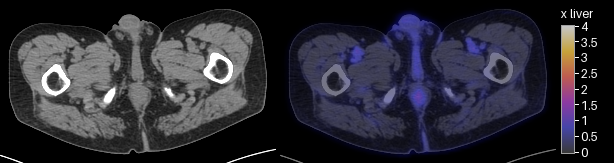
[18F]FDG PET/CT, transverse slice; CT on the left, PET fused with CT on the right.
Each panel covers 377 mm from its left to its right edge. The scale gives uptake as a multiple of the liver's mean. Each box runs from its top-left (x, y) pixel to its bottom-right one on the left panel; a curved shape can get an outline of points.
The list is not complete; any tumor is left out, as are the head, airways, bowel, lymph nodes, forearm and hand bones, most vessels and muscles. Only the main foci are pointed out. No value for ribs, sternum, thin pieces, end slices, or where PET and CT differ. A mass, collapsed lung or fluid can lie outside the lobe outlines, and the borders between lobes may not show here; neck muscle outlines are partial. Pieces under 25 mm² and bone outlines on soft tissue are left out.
The slice passes through the pelvis.
[{"structure": "left gluteus maximus", "location": "(160, 88) to (243, 133)", "uptake": "mean uptake 0.2 times the liver's"}, {"structure": "right gluteus maximus", "location": "(37, 101) to (123, 135)", "uptake": "mean uptake 0.2 times the liver's"}, {"structure": "left ischium", "location": "(164, 86) to (174, 98)"}, {"structure": "right ischium", "location": "(103, 87) to (115, 104)"}, {"structure": "left femur", "location": "(203, 52) to (232, 83)", "uptake": "mean uptake 0.1 times the liver's"}, {"structure": "right femur", "location": "(42, 64) to (69, 95)", "uptake": "mean uptake 0.1 times the liver's"}]